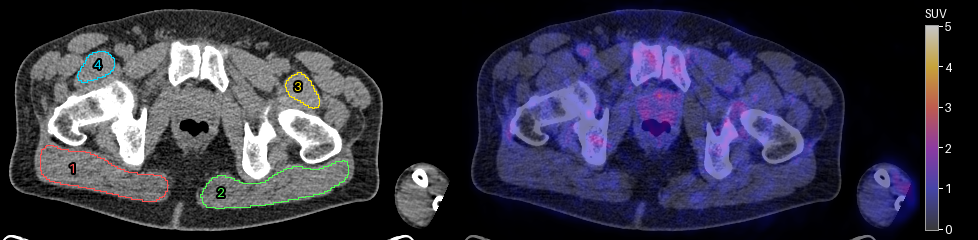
FDG PET/CT, transverse slice; CT on the left, PET fused with CT on the right.
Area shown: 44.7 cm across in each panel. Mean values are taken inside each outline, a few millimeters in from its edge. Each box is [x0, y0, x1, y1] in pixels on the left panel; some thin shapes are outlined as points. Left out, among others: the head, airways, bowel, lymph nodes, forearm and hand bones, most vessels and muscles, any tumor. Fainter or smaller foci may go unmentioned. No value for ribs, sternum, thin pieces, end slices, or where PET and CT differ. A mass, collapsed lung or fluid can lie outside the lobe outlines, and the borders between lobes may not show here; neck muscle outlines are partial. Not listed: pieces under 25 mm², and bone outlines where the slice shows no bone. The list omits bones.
Pelvic level.
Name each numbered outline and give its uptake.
1: right gluteus maximus, SUVmean 0.5
2: left gluteus maximus, SUVmean 0.5
3: left iliopsoas, SUVmean 0.7
4: right iliopsoas, SUVmean 0.6
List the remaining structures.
Right femoral artery: [115, 45, 124, 53]
Right femoral vein: [125, 48, 131, 54]